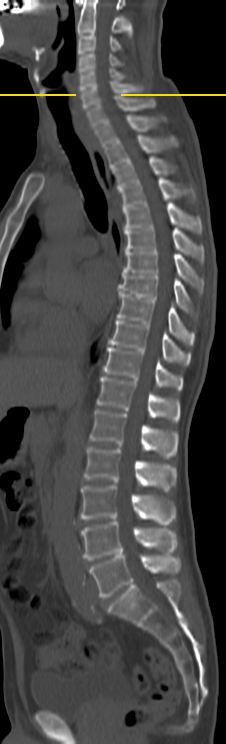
Sagittal CT along the spine; the yellow line, broken over the vertebra, marks the level of the next picture.
The line runs through the body of C6.
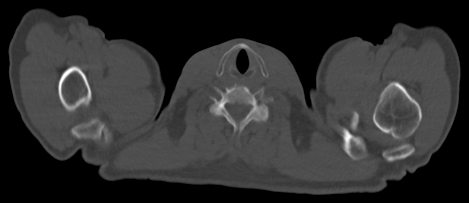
CT, axial slice, bone window.
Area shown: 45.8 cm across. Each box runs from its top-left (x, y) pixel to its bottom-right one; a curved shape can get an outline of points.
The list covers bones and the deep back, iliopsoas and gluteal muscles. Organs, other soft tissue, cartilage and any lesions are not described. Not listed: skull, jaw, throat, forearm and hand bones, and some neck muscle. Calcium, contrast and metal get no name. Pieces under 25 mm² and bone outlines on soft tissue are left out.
Labeled structures:
C6 vertebra: (209, 86) to (273, 134)
Part of C7: (260, 106) to (267, 112)
Left clavicle: (338, 127) to (365, 158)
Right clavicle: (104, 127) to (110, 141)
Left humerus: (373, 81) to (421, 140)
Right humerus: (58, 65) to (91, 112)
Left scapula: (383, 141) to (413, 161) and (350, 112) to (358, 131)
Right scapula: (71, 118) to (103, 139)
Left deep back muscles (part): (245, 130) to (268, 159)
Right deep back muscles (part): (200, 126) to (224, 151)